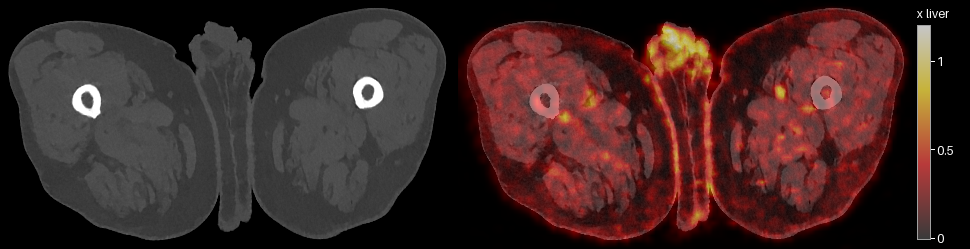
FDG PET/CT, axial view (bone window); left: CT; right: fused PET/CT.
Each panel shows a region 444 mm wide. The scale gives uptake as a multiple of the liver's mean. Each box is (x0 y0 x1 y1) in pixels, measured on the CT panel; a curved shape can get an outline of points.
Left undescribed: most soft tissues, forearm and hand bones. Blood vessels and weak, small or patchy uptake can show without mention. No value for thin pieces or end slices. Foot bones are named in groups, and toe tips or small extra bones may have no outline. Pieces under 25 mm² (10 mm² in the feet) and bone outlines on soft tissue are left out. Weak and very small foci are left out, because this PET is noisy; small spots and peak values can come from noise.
The slice passes through the thighs.
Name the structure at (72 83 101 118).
Right femur, mean uptake 0.2 times the liver's.
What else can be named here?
Left femur: (353 75 384 108); mean uptake 0.2 times the liver's